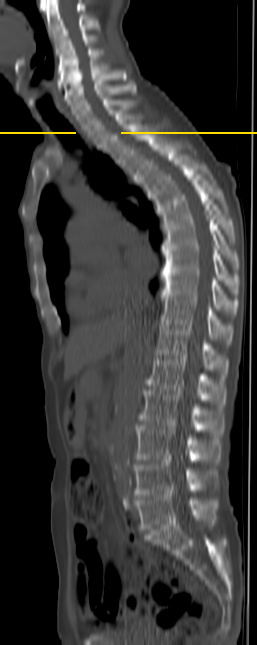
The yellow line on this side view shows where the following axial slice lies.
The line crosses the T2 vertebral body.
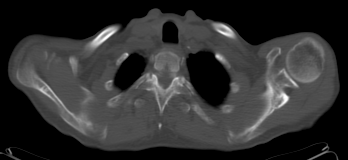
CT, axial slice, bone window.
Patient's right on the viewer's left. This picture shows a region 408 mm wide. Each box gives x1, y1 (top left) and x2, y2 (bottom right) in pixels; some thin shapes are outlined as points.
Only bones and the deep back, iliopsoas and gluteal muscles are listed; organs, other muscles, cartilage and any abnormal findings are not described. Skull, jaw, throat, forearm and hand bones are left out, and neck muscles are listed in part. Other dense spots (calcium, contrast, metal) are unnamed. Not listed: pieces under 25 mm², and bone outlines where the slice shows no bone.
| Structure | Location |
|---|---|
| T2 vertebra | x1=154 y1=52 x2=179 y2=74 |
| part of T3 | outline 152,74 164,90 173,78 178,77 189,94 174,94 160,112 154,92 139,88 |
| part of T4 | x1=182 y1=103 x2=189 y2=111 and x1=135 y1=100 x2=141 y2=105 |
| left 1st rib | x1=215 y1=53 x2=229 y2=67 |
| left 2nd rib | x1=230 y1=83 x2=238 y2=92 |
| left 3rd rib | x1=221 y1=105 x2=231 y2=112 and x1=184 y1=80 x2=192 y2=92 |
| left 4th rib | x1=194 y1=105 x2=205 y2=117 |
| right 1st rib | x1=116 y1=53 x2=128 y2=64 |
| right 2nd rib | x1=105 y1=80 x2=112 y2=90 |
| right 3rd rib | x1=108 y1=93 x2=126 y2=106 and x1=130 y1=73 x2=148 y2=88 |
| left clavicle | x1=214 y1=23 x2=235 y2=38 |
| right clavicle | outline 110,27 115,27 116,29 93,50 88,51 86,46 and x1=47 y1=55 x2=63 y2=68 |
| left humerus | x1=286 y1=39 x2=323 y2=82 |
| left scapula | outline 274,48 280,49 274,60 274,67 284,67 298,87 286,89 289,100 262,124 259,133 250,138 230,138 229,130 240,130 249,126 260,114 263,105 258,96 266,89 264,77 268,67 267,56 |
| right scapula | outline 34,49 45,51 48,55 45,62 34,66 35,72 70,110 80,110 80,104 86,96 85,89 95,97 90,105 90,114 94,121 106,128 104,137 97,138 87,130 83,132 71,125 62,117 51,99 18,77 18,73 24,74 26,63 and x1=63 y1=54 x2=77 y2=72 |
| left deep back muscles | x1=165 y1=98 x2=188 y2=129 |
| right deep back muscles | x1=133 y1=93 x2=156 y2=128 |